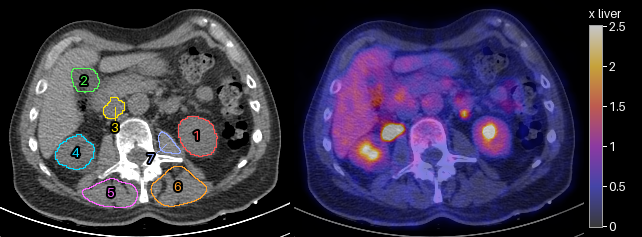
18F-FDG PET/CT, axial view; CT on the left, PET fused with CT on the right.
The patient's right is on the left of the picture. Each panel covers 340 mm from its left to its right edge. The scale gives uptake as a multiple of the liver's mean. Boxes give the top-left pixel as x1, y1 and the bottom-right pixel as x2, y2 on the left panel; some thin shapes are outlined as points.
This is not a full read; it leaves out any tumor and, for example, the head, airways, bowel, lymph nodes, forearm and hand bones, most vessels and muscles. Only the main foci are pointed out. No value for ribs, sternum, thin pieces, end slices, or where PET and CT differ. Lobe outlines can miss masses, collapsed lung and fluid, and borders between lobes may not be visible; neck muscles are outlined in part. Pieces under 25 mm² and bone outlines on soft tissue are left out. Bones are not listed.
Abdominal level.
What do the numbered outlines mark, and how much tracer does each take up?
1: left kidney, about 1.4 x liver
2: gallbladder, about 0.9 x liver
3: IVC, about 0.8 x liver
4: right kidney, about 1.7 x liver
5: right paraspinal muscles, about 0.4 x liver
6: left paraspinal muscles, about 0.3 x liver
7: left psoas muscle, about 0.3 x liver
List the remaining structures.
Liver: x1=37 y1=48 x2=99 y2=158 and x1=99 y1=54 x2=153 y2=72; mean uptake on this slice 1.1 times the whole liver's mean
Pancreas: x1=103 y1=74 x2=147 y2=95; about 0.7 x liver
Stomach with its contents: x1=133 y1=57 x2=166 y2=74; about 0.6 x liver
Aorta: x1=127 y1=93 x2=149 y2=114; about 0.9 x liver
Right psoas muscle: x1=99 y1=135 x2=114 y2=164; about 0.4 x liver
On PET there is increased uptake at x1=188 y1=124 x2=200 y2=139, in or next to the left kidney (peak above the display maximum of 2.5 x liver). On PET there is increased uptake at x1=67 y1=144 x2=83 y2=159, in or next to the right kidney (peak above the display maximum of 2.5 x liver).
There is also increased uptake at x1=88 y1=124 x2=109 y2=140 (peak above the display maximum of 2.5 x liver).